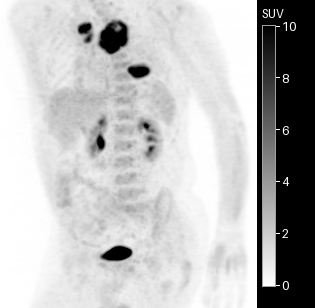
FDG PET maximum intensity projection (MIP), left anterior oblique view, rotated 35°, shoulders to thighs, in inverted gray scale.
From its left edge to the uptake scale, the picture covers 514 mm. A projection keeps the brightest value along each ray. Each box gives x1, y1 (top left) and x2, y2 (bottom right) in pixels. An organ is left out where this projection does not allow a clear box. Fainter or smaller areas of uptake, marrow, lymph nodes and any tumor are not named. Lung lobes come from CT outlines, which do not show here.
Visible uptake, head to foot:
Spleen: x1=135 y1=74 x2=178 y2=128; projected value about SUV 2.0
Liver: x1=45 y1=87 x2=112 y2=150; projected value about SUV 2.3
Right kidney: x1=81 y1=106 x2=112 y2=167; peak over SUV 10, where the scale ends
Left kidney: x1=130 y1=110 x2=166 y2=165; peak over SUV 10, where the scale ends
Urinary bladder: x1=96 y1=244 x2=134 y2=267; peak over SUV 10, where the scale ends
Increased uptake in the chest, left of the midline covers x1=96 y1=19 x2=130 y2=56 (peak over SUV 10, where the scale ends). Focal uptake in the chest, left of the midline, at x1=126 y1=62 x2=152 y2=80: peak over SUV 10, where the scale ends. A focus of increased uptake lies in the chest, right of the midline, at x1=76 y1=20 x2=95 y2=44; peak over SUV 10, where the scale ends.